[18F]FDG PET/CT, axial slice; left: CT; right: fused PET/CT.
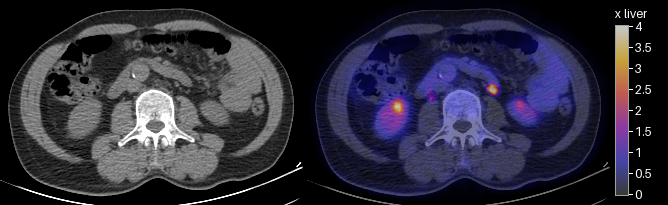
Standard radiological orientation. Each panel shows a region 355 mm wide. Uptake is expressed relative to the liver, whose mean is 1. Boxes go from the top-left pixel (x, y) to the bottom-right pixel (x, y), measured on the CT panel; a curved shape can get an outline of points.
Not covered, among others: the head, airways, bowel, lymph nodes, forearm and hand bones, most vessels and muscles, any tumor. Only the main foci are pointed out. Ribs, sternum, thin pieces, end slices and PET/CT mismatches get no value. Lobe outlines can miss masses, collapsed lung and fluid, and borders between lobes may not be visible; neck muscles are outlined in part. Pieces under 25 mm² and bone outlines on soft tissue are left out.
Abdominal level.
Anatomy and uptake:
- Left kidney: (201, 100) to (227, 123); mean uptake 1.3 times the liver's
- Right kidney: (68, 99) to (101, 136); mean uptake 1.7 times the liver's
- Aorta: (132, 63) to (149, 80); mean uptake 0.8 times the liver's
- Inferior vena cava: (127, 80) to (140, 91)
- Left deep back muscles: (161, 143) to (214, 177); mean uptake 0.3 times the liver's
- Right deep back muscles: (100, 144) to (151, 180); mean uptake 0.3 times the liver's
- Left psoas: (178, 97) to (197, 130); mean uptake 0.2 times the liver's
- Right psoas: (111, 102) to (132, 134); mean uptake 0.3 times the liver's
- Vertebra: (118, 90) to (193, 145); mean uptake 0.7 times the liver's
On PET there is increased uptake at (85, 101) to (96, 114), in or next to the right kidney (peak above 4 times the liver's mean, the top of the scale).
There is also increased uptake at (180, 84) to (190, 94) (peak above 4 times the liver's mean, the top of the scale), outside the named organs.